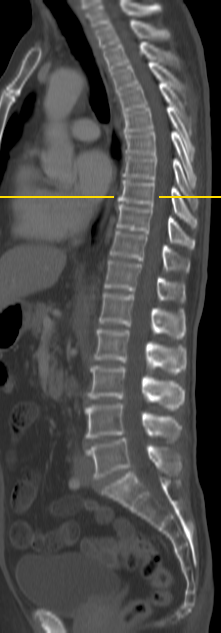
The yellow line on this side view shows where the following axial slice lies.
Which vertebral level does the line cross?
The slice is at T9.
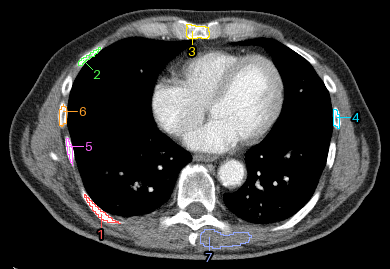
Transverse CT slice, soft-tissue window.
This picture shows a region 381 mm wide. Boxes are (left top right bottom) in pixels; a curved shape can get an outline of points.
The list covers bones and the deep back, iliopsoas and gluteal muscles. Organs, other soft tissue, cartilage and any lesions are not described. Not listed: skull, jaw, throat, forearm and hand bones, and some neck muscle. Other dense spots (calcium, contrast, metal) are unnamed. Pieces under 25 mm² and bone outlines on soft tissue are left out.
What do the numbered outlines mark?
1: right rib 9
2: right rib 5
3: sternum
4: left rib 7
5: right rib 8
6: right rib 7
7: left paraspinal muscles
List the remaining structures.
Part of T8: (190 232 195 242)
T9: (178 167 214 211) and (160 212 229 233)
Left rib 5: (289 46 314 63)
Left rib 6: (324 77 336 91)
Left rib 8: (327 144 334 168)
Left rib 9: (272 195 317 230)
Right rib 6: (63 77 71 94)
Right paraspinal muscles: (140 226 188 245)